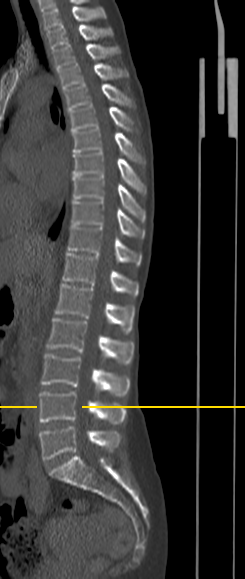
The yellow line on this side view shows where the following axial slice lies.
The slice is at L4.
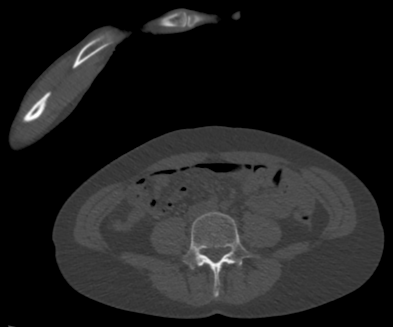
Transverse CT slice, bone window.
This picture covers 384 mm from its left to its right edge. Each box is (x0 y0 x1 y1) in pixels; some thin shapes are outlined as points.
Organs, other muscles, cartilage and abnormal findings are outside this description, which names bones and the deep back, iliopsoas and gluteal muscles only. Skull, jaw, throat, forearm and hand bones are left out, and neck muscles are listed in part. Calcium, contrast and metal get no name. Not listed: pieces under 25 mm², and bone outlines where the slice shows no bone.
L4 vertebra: outline 210,212 229,215 235,223 239,243 255,255 243,257 239,267 235,262 221,263 216,296 213,293 214,272 210,265 203,262 191,268 182,260 190,250 194,220. The left deep back muscles are at (223 261 278 302). Right deep back muscles at (153 268 212 304). Left psoas: (243 212 278 247). Right psoas at (153 217 186 253).